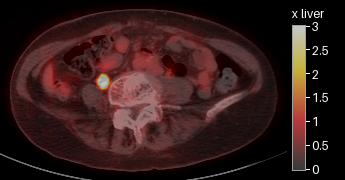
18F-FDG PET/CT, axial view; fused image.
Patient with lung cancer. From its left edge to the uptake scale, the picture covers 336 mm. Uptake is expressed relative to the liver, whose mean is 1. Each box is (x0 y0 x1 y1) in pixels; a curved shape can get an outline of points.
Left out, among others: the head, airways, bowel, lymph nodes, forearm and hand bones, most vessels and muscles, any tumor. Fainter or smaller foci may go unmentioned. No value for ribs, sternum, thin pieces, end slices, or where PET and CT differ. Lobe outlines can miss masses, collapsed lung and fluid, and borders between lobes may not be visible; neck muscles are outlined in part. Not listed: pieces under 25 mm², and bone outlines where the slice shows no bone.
Lower abdomen, at the iliac crests.
Anatomy and uptake:
Liver: (43 65 52 92)
Left common iliac artery: (145 55 158 66)
Right common iliac artery: (138 57 143 63)
Left deep back muscles: (147 116 198 149); mean uptake 0.3 times the liver's
Right deep back muscles: (76 126 134 153); mean uptake 0.3 times the liver's
Left psoas: (161 76 190 101); mean uptake 0.3 times the liver's
Right psoas: (82 85 102 108); mean uptake 0.3 times the liver's
Left ilium: outline 233,95 237,95 235,101 212,116 208,115 208,111 217,103
Vertebrae (parts of two levels): (108 74 146 106) and outline 158,89 157,100 160,105 179,107 164,106 161,109 161,118 157,121 153,113 145,108 150,104 145,101 154,90 and (113 110 127 127) and outline 143,112 153,115 154,120 147,121 139,129 141,135 138,142 130,127 119,128 118,126 124,115 135,121; mean uptake 0.6 times the liver's
There is increased uptake at (97 74 108 88) (peak over 3 x liver, where the scale ends).